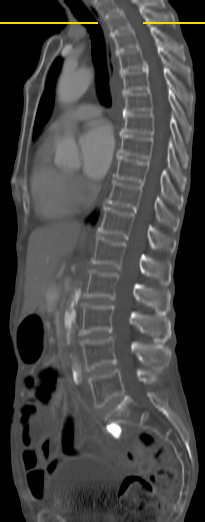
The yellow line on this side view shows where the following axial slice lies.
The line crosses the T3 vertebral body.
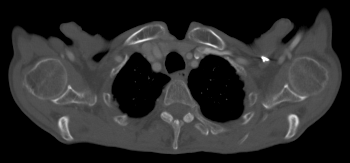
Transverse CT slice, bone window.
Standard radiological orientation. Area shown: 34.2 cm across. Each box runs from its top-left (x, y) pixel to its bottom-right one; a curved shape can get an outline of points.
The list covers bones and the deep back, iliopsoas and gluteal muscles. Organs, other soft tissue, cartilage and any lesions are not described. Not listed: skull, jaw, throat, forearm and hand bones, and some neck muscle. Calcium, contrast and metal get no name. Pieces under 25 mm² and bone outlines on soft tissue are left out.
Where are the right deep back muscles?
At (145, 123) to (172, 142).
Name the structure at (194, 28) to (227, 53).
Left clavicle.
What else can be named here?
Left 3rd rib: (243, 113) to (253, 122)
Left deep back muscles: (182, 127) to (202, 142)
Left scapula: (262, 83) to (304, 108) and (286, 114) to (300, 137)
Right 1st rib: (111, 56) to (127, 76)
Right scapula: (53, 84) to (96, 105) and (56, 116) to (72, 139)
T3 vertebra: (163, 80) to (193, 106) and (160, 113) to (182, 149)
Left 1st rib: (225, 57) to (244, 72)
Right clavicle: (123, 26) to (160, 46)
Right 3rd rib: (114, 116) to (127, 124)
Part of T4: (196, 123) to (207, 133) and (183, 113) to (193, 121)
Right 2nd rib: (103, 93) to (110, 106)
Left humerus: (287, 56) to (328, 98)
Right humerus: (23, 57) to (68, 101)
Left 4th rib: (210, 127) to (224, 133) and (193, 104) to (205, 122)
Left 2nd rib: (250, 93) to (256, 104)